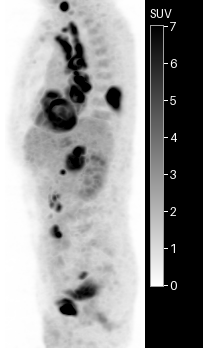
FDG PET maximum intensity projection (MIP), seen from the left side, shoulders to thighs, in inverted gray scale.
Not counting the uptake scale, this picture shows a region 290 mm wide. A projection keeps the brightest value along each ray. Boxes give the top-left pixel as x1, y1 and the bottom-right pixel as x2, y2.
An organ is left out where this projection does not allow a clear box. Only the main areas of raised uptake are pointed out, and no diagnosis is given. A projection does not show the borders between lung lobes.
Heart, x1=29 y1=83 x2=87 y2=135, peak above the display maximum of SUV 7. The bladder is at x1=57 y1=281 x2=100 y2=317, peak above the display maximum of SUV 7. The kidney region is at x1=75 y1=143 x2=111 y2=204, SUV up to 5.3 here.
Focal uptake at the level of the lower neck, at x1=59 y1=0 x2=69 y2=12: peak above the display maximum of SUV 7. Increased uptake at the level of the chest covers x1=53 y1=20 x2=92 y2=103 (peak above the display maximum of SUV 7). There is a focus of increased uptake at the level of the chest (peak above the display maximum of SUV 7), at x1=104 y1=86 x2=122 y2=113.
Further areas of uptake project over the abdomen or pelvis at x1=64 y1=153 x2=85 y2=173, x1=51 y1=224 x2=62 y2=238, x1=78 y1=271 x2=86 y2=279, x1=56 y1=203 x2=62 y2=212, x1=60 y1=169 x2=67 y2=176 and x1=52 y1=194 x2=57 y2=201; highest among them: peak above the display maximum of SUV 7.